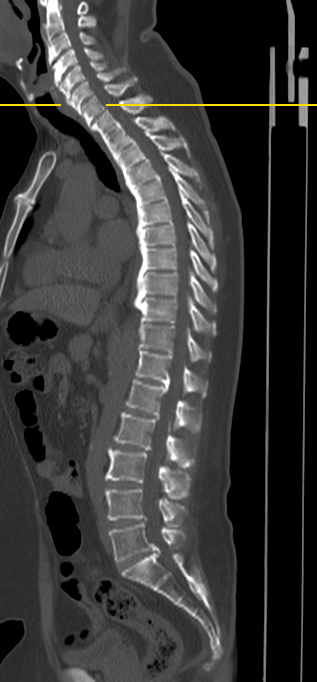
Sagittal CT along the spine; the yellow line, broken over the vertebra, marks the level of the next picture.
The slice is at C7.
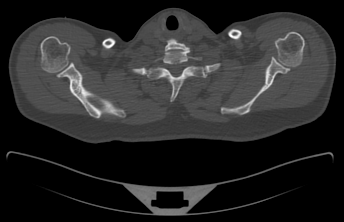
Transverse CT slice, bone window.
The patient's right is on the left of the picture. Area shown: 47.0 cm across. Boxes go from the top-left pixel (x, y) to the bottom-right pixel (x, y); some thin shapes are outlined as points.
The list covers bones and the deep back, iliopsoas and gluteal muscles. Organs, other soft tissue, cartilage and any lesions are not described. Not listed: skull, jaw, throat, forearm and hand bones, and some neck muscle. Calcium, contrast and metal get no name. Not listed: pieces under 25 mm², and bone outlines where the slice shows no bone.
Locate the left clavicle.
At (228, 29) to (241, 39).
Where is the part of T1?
Outline (191, 66) (201, 67) (206, 76) (188, 76) (173, 100) (171, 100) (173, 87) (166, 77) (155, 79) (148, 77) (150, 69) (163, 68) (177, 78) (182, 75) (184, 69).
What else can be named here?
Right 1st rib: (132, 68) to (147, 73)
Left 1st rib: (203, 63) to (220, 73)
Right deep back muscles: (149, 80) to (170, 104)
C7 vertebra: (155, 51) to (201, 64)
Left deep back muscles: (179, 79) to (200, 104)
Right humerus: (40, 36) to (70, 73)
Part of C6: (165, 40) to (185, 49)
Left scapula: outline (273, 56) (281, 64) (290, 68) (289, 70) (285, 73) (277, 73) (272, 84) (255, 100) (247, 112) (242, 114) (222, 112) (222, 107) (231, 108) (241, 105) (258, 91) (264, 82) (265, 68)
Right clavicle: (103, 38) to (114, 48)
Right scapula: outline (70, 62) (83, 75) (83, 85) (87, 89) (103, 93) (120, 102) (124, 107) (124, 114) (122, 116) (103, 114) (99, 117) (91, 115) (70, 92) (68, 78) (58, 77) (56, 74)
Left humerus: (275, 31) to (304, 67)